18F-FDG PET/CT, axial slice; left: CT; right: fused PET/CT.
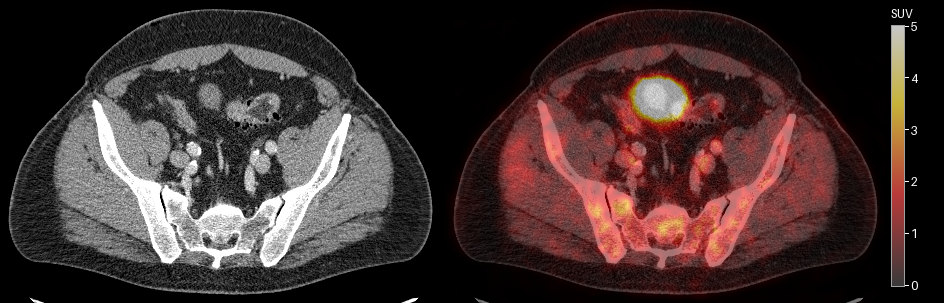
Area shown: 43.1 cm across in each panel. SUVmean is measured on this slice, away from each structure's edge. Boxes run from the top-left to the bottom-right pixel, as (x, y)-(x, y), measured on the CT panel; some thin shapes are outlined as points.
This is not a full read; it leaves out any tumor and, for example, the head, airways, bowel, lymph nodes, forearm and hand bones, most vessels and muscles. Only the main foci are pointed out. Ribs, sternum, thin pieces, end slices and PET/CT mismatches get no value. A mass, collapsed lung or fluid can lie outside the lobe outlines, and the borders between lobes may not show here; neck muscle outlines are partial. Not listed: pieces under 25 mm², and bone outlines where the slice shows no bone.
The slice passes through the pelvis.
| Structure | Location | Uptake |
|---|---|---|
| left iliac artery | (265, 140)-(276, 153) | - |
| right iliac artery | (186, 142)-(199, 155) | - |
| left iliac vein | (252, 153)-(270, 173) | SUVmean 1.9 |
| right iliac vein | (169, 151)-(188, 167) | SUVmean 1.5 |
| left deep back muscles | (228, 256)-(250, 266) | - |
| right deep back muscles | (185, 251)-(210, 264) | - |
| left gluteus maximus | outline (359, 219) (372, 219) (376, 222) (376, 229) (338, 249) (301, 263) (289, 263) (289, 257) (303, 245) | SUVmean 0.6 |
| right gluteus maximus | outline (63, 210) (78, 214) (131, 242) (147, 251) (150, 258) (135, 261) (75, 241) (63, 229) (60, 216) | SUVmean 0.7 |
| left gluteus medius | (299, 134)-(388, 236) | SUVmean 0.9 |
| right gluteus medius | (55, 127)-(144, 233) | SUVmean 1.1 |
| left gluteus minimus | outline (351, 125) (364, 128) (367, 135) (341, 181) (327, 192) (320, 193) (336, 173) (346, 131) | SUVmean 0.9 |
| right gluteus minimus | outline (85, 116) (93, 122) (94, 135) (105, 163) (121, 183) (103, 175) (89, 156) (80, 136) (80, 120) | SUVmean 0.8 |
| left iliopsoas | (277, 107)-(342, 186) | SUVmean 0.7 |
| right iliopsoas | (106, 104)-(168, 178) | SUVmean 0.8 |
| left ilium | outline (346, 113) (351, 113) (351, 118) (334, 177) (312, 196) (285, 255) (277, 263) (266, 266) (260, 257) (261, 248) (286, 203) (284, 196) (312, 177) | SUVmean 1.7 |
| right ilium | outline (94, 100) (100, 104) (122, 160) (140, 178) (156, 182) (160, 187) (163, 214) (173, 229) (180, 250) (171, 263) (161, 261) (155, 252) (137, 196) (104, 160) (91, 106) | SUVmean 1.8 |
| sacrum | (161, 189)-(280, 266) | SUVmean 2.0 |
There is also increased uptake at (189, 78)-(241, 119) (peak above SUV 5, the top of the scale).